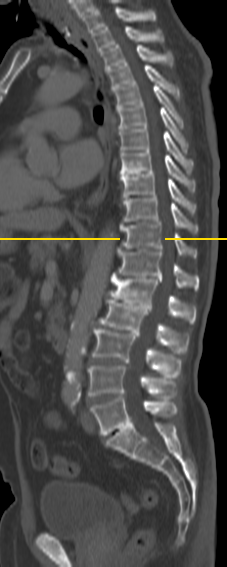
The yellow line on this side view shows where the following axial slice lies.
The slice is at T11.
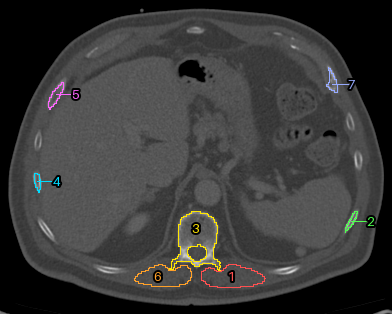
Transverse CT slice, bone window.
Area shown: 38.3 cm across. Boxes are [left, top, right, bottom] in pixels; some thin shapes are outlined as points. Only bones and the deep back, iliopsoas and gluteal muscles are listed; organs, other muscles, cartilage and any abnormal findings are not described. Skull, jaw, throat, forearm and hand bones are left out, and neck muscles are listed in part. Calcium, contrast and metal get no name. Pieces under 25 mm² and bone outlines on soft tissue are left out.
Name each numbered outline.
1: left deep back muscles
2: left 10th rib
3: T11 vertebra
4: right 9th rib
5: right 7th rib
6: right deep back muscles
7: left 7th rib
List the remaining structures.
Left 8th rib: [346, 113, 354, 129]
Left 9th rib: [354, 151, 361, 169]
Left 11th rib: [269, 267, 297, 273]
Right 8th rib: [34, 131, 40, 149]
Right 10th rib: [38, 219, 56, 243]
Right 11th rib: [97, 265, 125, 272]